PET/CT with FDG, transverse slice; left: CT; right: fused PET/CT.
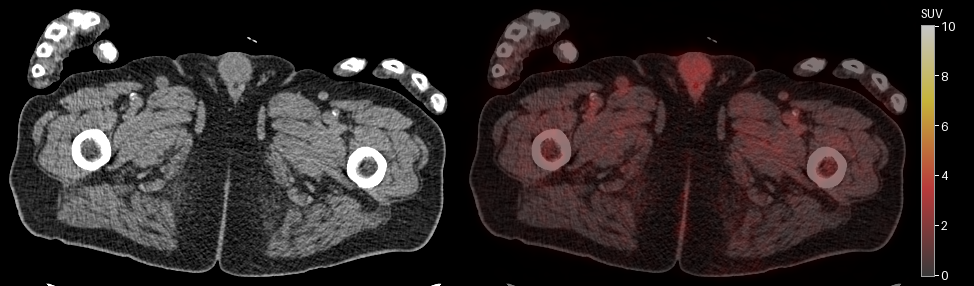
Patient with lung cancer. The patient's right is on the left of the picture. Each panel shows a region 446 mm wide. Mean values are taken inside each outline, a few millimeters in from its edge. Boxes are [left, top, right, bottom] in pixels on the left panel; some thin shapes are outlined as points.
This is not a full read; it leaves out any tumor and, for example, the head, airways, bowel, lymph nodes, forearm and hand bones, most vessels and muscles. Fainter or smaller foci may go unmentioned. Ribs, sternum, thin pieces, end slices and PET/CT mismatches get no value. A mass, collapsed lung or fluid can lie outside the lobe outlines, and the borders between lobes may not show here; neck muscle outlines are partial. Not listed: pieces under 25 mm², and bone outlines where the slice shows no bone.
Level of the upper thighs, below the pelvic bones.
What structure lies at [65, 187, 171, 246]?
Right gluteus maximus, mean SUV 0.6.
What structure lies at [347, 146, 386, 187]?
Left femur, mean SUV 1.2.
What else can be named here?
Left gluteus maximus: [276, 198, 379, 253]; mean SUV 0.6
Right femur: [71, 129, 110, 170]; mean SUV 1.2